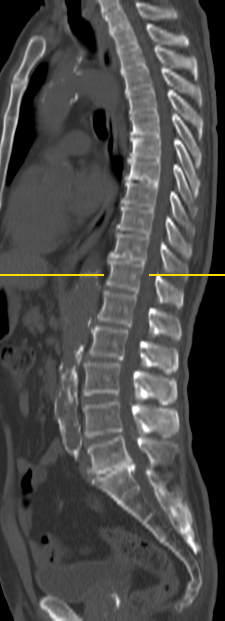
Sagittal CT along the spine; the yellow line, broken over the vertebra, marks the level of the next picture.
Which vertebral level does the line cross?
Level: T12.
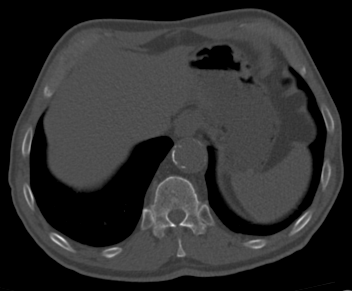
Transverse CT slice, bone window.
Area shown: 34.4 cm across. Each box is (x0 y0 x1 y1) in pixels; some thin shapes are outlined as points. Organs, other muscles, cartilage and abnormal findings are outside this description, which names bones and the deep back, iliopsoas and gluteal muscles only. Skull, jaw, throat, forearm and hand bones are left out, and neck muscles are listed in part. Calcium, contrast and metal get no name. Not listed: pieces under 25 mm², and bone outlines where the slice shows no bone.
[{"structure": "part of T11", "location": "(177 239 185 255)"}, {"structure": "T12 vertebra", "location": "(151 176 205 237)"}, {"structure": "left 8th rib", "location": "(322 104 333 131)"}, {"structure": "left 9th rib", "location": "(322 159 330 188)"}, {"structure": "left 10th rib", "location": "(291 210 311 234)"}, {"structure": "left 11th rib", "location": "(245 239 267 248)"}, {"structure": "left 12th rib", "location": "(200 204 214 224)"}, {"structure": "right 7th rib", "location": "(44 87 51 95)"}, {"structure": "right 8th rib", "location": "(21 127 31 154)"}, {"structure": "right 9th rib", "location": "(23 182 33 209)"}, {"structure": "right 10th rib", "location": "(49 232 73 251)"}, {"structure": "right 11th rib", "location": "(101 247 120 257)"}, {"structure": "right 12th rib", "location": "(142 209 151 228)"}, {"structure": "left deep back muscles", "location": "(186 232 242 260)"}, {"structure": "right deep back muscles", "location": "(120 236 174 266)"}]